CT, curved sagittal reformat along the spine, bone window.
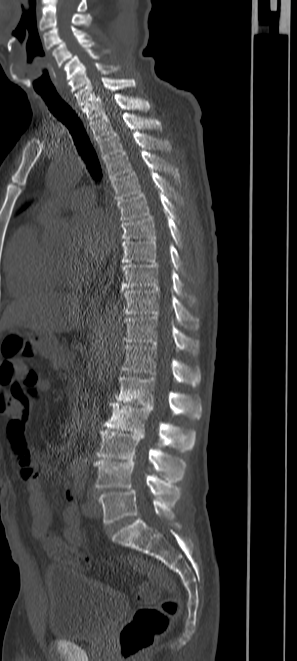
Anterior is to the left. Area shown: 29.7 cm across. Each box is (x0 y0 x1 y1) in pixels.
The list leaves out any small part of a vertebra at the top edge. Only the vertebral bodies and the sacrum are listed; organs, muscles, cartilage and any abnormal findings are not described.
The vertebral bodies shown are:
C2: (39 5 57 29) (with the dens)
C3: (44 31 59 46)
C4: (54 47 68 61)
C5: (66 59 81 74)
C6: (69 70 86 88)
C7: (77 88 93 104)
T1: (84 100 103 116)
T2: (91 119 111 135)
T3: (100 136 121 155)
T4: (106 155 130 177)
T5: (113 174 139 196)
T6: (119 197 148 217)
T7: (124 218 154 238)
T8: (124 241 155 259)
T9: (124 265 157 285)
T10: (126 291 158 313)
T11: (127 318 156 341)
T12: (124 347 155 372)
L1: (119 377 152 405)
L2: (110 406 148 435)
L3: (100 431 137 458)
L4: (97 459 133 487)
L5: (100 492 136 522)
Sacrum and coccyx: (111 518 199 646)